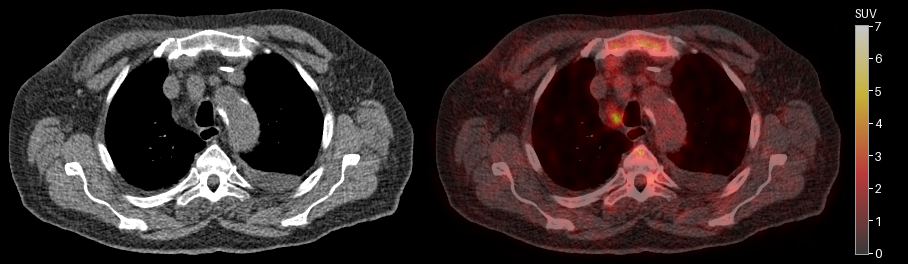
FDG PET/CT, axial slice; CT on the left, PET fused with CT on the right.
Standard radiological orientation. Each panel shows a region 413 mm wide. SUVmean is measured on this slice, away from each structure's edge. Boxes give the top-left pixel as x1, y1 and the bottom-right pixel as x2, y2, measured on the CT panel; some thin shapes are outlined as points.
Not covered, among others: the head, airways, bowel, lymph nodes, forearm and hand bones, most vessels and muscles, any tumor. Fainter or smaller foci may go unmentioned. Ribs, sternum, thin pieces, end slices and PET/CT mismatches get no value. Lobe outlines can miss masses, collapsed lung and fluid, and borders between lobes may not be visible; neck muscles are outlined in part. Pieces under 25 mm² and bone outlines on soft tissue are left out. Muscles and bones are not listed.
Chest.
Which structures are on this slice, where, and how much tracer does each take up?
The left upper lobe is at x1=242 y1=56 x2=322 y2=175, SUVmean about 0.4. The right upper lobe is at x1=106 y1=60 x2=204 y2=190, SUVmean about 0.4. Aorta x1=216 y1=91 x2=259 y2=150: SUVmean about 1.4.
A focus of increased uptake lies in the chest, right of the midline, at x1=186 y1=114 x2=192 y2=121; peak SUV 4.9 in this picture.